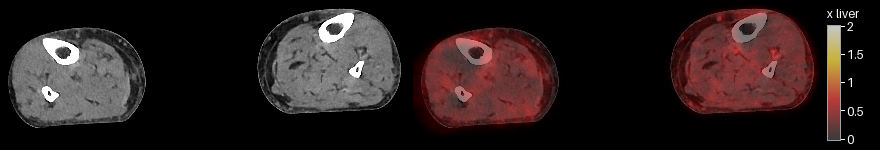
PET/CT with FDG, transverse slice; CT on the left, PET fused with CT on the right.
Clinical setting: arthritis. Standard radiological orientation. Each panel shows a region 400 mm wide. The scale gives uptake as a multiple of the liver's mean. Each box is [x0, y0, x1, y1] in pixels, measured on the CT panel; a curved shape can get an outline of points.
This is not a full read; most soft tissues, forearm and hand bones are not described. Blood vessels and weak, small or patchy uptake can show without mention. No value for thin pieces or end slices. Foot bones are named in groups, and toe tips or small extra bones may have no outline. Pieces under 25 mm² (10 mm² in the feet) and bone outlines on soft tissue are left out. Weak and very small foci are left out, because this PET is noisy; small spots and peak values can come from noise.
The slice passes through the lower legs.
Outlined structures:
Left fibula: [350, 61, 364, 76]
Right fibula: [41, 85, 57, 101]
Left tibia: [319, 11, 353, 43]; about 0.1 x liver
Right tibia: [43, 38, 78, 64]; about 0.3 x liver